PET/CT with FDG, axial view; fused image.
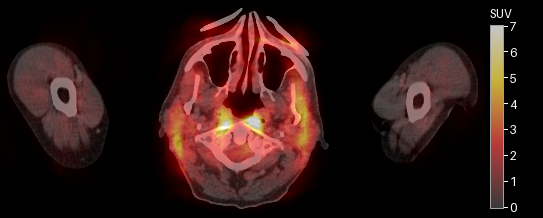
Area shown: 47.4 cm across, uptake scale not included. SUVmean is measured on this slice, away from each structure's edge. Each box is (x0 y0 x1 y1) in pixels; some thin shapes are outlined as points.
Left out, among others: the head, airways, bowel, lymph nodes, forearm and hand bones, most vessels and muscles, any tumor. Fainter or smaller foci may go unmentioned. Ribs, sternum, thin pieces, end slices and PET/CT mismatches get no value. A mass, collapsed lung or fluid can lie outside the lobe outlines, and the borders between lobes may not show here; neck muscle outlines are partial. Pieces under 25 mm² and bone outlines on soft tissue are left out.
Level of the upper cervical spine.
[{"structure": "left humerus", "location": "(406 82 429 122)", "uptake": "SUVmean 0.7"}, {"structure": "right humerus", "location": "(51 77 76 116)", "uptake": "SUVmean 0.5"}, {"structure": "cervical vertebrae (parts of two levels)", "location": "outline 237,122 282,142 283,149 275,147 261,153 256,163 235,172 221,163 205,144 195,140 195,136 and (234 130 245 144)", "uptake": "SUVmean 2.4"}]
There is a focus of increased uptake at the level of the upper neck, left of the midline, next to the spine (peak above SUV 7, the top of the scale), at (239 111 268 134). A focus of increased uptake lies at the level of the upper neck, right of the midline, next to the spine, at (212 104 236 135); peak above SUV 7, the top of the scale. An area of increased uptake lies at the level of the upper neck, far left of the midline, covering (290 67 311 156); peak SUV 5.2 in this picture. A focus of increased uptake lies at the level of the upper neck, far right of the midline, at (170 107 185 159); peak SUV 4.7 in this picture. There is a focus of increased uptake at the level of the upper neck, over 4 cm in front of the spine, left of the midline (peak SUV 3.7 in this picture), at (280 37 297 49). There is a focus of increased uptake at the level of the upper neck, over 4 cm in front of the spine (peak SUV 3.4 in this picture), at (254 37 267 42). At the edge of a vertebra, degenerative change or muscle can take up FDG; infection, inflammation or a tumor can look the same.